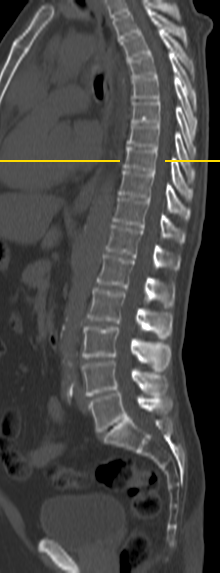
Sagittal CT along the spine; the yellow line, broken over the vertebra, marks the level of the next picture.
The line runs through the body of T9.
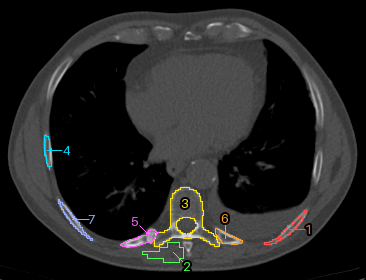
Transverse CT slice, bone window.
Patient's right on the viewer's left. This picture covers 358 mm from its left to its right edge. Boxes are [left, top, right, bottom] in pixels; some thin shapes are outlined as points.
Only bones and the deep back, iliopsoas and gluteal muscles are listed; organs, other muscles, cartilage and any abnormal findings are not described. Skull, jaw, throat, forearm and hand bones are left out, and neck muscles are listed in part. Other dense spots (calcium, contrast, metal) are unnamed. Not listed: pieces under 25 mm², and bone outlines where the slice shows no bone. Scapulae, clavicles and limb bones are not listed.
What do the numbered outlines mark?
1: left 8th rib
2: right deep back muscles
3: T9 vertebra
4: right 7th rib
5: right 9th rib
6: left 9th rib
7: right 8th rib
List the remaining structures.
Part of T8: [183, 241, 191, 251]
Left 6th rib: outline 304,70 313,81 322,102 322,126 317,123 314,99
Left 7th rib: [314, 152, 322, 184]
Right 6th rib: outline 69,58 71,61 57,82 51,97 47,98 47,88 53,73
Left deep back muscles: [197, 242, 237, 262]